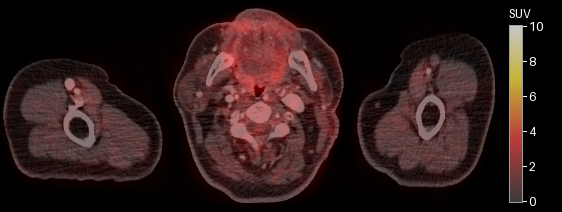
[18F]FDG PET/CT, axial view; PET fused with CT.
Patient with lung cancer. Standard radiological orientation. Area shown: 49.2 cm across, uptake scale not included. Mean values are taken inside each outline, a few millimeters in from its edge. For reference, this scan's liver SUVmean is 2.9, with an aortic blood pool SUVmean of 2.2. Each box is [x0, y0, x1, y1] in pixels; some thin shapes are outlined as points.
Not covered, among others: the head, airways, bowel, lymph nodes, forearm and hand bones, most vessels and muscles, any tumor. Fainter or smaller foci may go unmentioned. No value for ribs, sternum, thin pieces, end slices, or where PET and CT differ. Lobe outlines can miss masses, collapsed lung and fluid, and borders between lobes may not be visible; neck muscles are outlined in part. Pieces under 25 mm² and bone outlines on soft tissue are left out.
Level of the upper cervical spine.
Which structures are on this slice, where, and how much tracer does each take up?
On this slice:
- Left humerus: [416, 95, 444, 140]; SUVmean about 0.6
- Right humerus: [64, 107, 94, 147]; SUVmean about 0.5
- Cervical vertebra: [245, 102, 271, 121] and [230, 111, 238, 121] and [284, 113, 292, 120] and [232, 124, 261, 150] and [267, 125, 287, 140]; SUVmean about 2.1